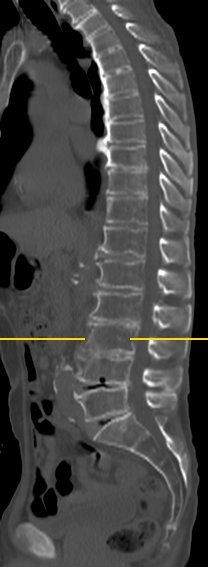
Sagittal CT along the spine; the yellow line, broken over the vertebra, marks the level of the next picture.
The line crosses the L3 vertebral body.
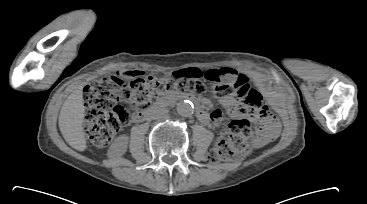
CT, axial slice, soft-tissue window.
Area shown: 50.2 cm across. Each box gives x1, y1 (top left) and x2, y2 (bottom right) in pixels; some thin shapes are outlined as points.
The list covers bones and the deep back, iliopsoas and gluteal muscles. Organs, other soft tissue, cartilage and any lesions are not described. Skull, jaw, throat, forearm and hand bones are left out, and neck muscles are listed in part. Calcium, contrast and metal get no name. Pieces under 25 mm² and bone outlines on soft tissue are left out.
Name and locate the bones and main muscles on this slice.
The L3 vertebra is at x1=137 y1=121 x2=202 y2=175 and x1=170 y1=184 x2=172 y2=193. Left humerus: x1=320 y1=82 x2=353 y2=131. Left deep back muscles at x1=175 y1=168 x2=219 y2=190. Right deep back muscles at x1=116 y1=171 x2=168 y2=190. Left psoas at x1=193 y1=126 x2=211 y2=159. The right psoas is at x1=129 y1=125 x2=148 y2=161.